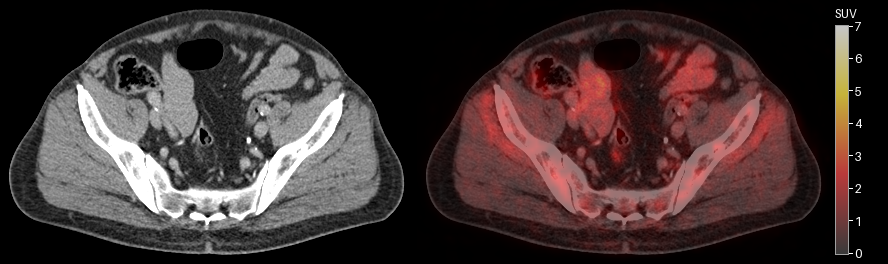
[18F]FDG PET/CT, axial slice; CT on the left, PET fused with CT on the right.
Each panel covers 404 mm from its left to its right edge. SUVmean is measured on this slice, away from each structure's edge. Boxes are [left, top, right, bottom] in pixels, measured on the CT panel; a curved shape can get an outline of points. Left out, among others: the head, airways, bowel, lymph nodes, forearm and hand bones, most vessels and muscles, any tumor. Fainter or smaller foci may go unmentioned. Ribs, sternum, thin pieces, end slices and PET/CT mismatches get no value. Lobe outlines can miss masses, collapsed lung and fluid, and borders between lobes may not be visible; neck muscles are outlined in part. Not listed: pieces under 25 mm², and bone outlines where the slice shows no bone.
Pelvic level.
[{"structure": "left iliac artery", "location": "[260, 105, 270, 115]"}, {"structure": "right iliac artery", "location": "[148, 93, 162, 112] and [166, 122, 174, 135]"}, {"structure": "left iliac vein", "location": "[254, 120, 267, 136]"}, {"structure": "right iliac vein", "location": "[149, 108, 161, 128]"}, {"structure": "left deep back muscles", "location": "[217, 220, 233, 227]"}, {"structure": "right deep back muscles", "location": "[175, 217, 199, 229]"}, {"structure": "left gluteus maximus", "location": "[255, 188, 370, 229]", "uptake": "SUVmean 0.6"}, {"structure": "right gluteus maximus", "location": "[42, 179, 161, 227]", "uptake": "SUVmean 0.7"}, {"structure": "left gluteus medius", "location": "[289, 113, 373, 192]", "uptake": "SUVmean 0.9"}, {"structure": "right gluteus medius", "location": "[40, 105, 128, 190]", "uptake": "SUVmean 0.8"}, {"structure": "left gluteus minimus", "location": "outline 346,103 355,103 359,115 344,141 325,158 306,162 306,157 334,133", "uptake": "SUVmean 1.9"}, {"structure": "right gluteus minimus", "location": "outline 69,93 73,94 81,124 110,156 110,164 89,155 72,138 62,112 63,97", "uptake": "SUVmean 2.1"}, {"structure": "left iliopsoas", "location": "[266, 85, 336, 144]", "uptake": "SUVmean 0.9"}, {"structure": "right iliopsoas", "location": "[86, 80, 147, 141]", "uptake": "SUVmean 1.0"}, {"structure": "left ilium", "location": "outline 342,95 340,118 331,137 298,164 271,203 256,213 273,156 306,133 322,111", "uptake": "SUVmean 1.4"}, {"structure": "right ilium", "location": "outline 77,85 88,93 106,126 142,151 152,191 154,206 151,209 138,198 114,158 87,134 78,106", "uptake": "SUVmean 1.6"}, {"structure": "sacrum", "location": "outline 147,159 152,159 165,171 169,186 177,191 243,190 255,183 266,165 266,172 252,212 239,220 229,215 230,202 223,201 217,210 225,218 210,220 206,224 190,216 196,210 194,203 184,204 179,216 170,216 158,209 155,188 147,173", "uptake": "SUVmean 1.3"}]